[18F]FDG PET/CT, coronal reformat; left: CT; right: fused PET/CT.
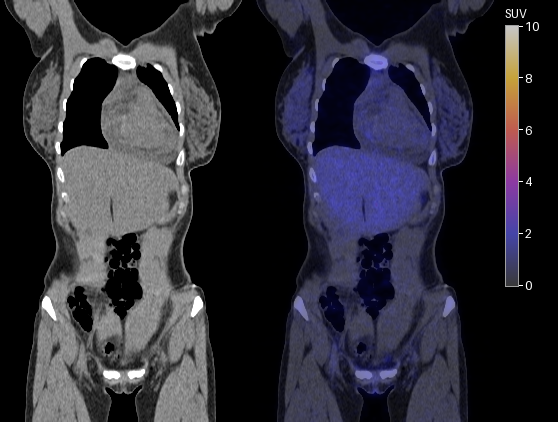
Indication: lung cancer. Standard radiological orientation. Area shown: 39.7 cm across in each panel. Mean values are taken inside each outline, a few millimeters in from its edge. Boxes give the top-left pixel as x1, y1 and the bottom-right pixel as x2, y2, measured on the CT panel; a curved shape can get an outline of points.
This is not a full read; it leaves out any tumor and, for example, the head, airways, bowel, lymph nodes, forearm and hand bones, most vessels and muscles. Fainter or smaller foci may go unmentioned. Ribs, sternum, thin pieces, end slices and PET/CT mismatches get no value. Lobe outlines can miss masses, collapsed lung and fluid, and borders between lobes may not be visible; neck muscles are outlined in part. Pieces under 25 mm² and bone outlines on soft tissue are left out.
The plane lies in the front part of the trunk.
Outlined structures:
Liver: x1=63 y1=146 x2=173 y2=243; mean SUV 1.6
Lower lobe of the right lung: x1=61 y1=146 x2=67 y2=153
Middle lobe of the right lung: x1=61 y1=92 x2=107 y2=147; mean SUV 0.4
Upper lobe of the left lung: outline 147,66 157,71 166,84 168,93 173,101 178,128 171,114 156,97 152,88 138,78 137,69 145,69; mean SUV 0.4
Upper lobe of the right lung: x1=73 y1=58 x2=116 y2=95; mean SUV 0.4
Heart muscle: x1=154 y1=120 x2=174 y2=145
Right atrium: x1=101 y1=94 x2=114 y2=128; mean SUV 1.1
Right ventricle: x1=115 y1=90 x2=160 y2=147; mean SUV 1.0
Left external iliac or femoral artery: x1=161 y1=351 x2=165 y2=361
Right external iliac or femoral artery: x1=77 y1=345 x2=84 y2=367
Right femoral vein: x1=82 y1=358 x2=86 y2=367
Left iliopsoas muscle: x1=170 y1=313 x2=185 y2=359; mean SUV 0.5
Right iliopsoas muscle: x1=57 y1=317 x2=77 y2=363; mean SUV 0.5
Left iliac bone: x1=191 y1=296 x2=201 y2=316; mean SUV 1.3
Left pubic bone near the pubic tubercle: x1=127 y1=369 x2=143 y2=378
Right iliac bone: x1=41 y1=296 x2=55 y2=320; mean SUV 1.1
Right pubic bone near the pubic tubercle: x1=103 y1=369 x2=119 y2=378
Sternum: x1=112 y1=54 x2=134 y2=68
Right ribs: x1=80 y1=58 x2=86 y2=67 and x1=70 y1=81 x2=73 y2=91 and x1=64 y1=99 x2=65 y2=110 and x1=59 y1=122 x2=62 y2=132 and x1=55 y1=143 x2=59 y2=153 and x1=58 y1=169 x2=63 y2=181 and x1=62 y1=193 x2=65 y2=196
Left ribs: x1=153 y1=66 x2=160 y2=72 and x1=168 y1=84 x2=171 y2=95 and x1=175 y1=103 x2=179 y2=113 and x1=179 y1=124 x2=182 y2=136 and x1=176 y1=152 x2=182 y2=164